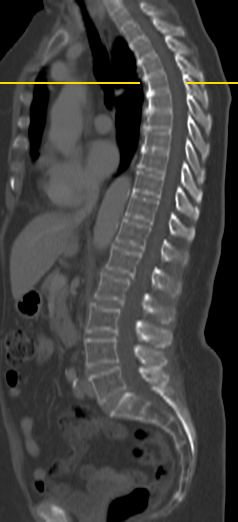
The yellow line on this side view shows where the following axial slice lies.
Level: T5.
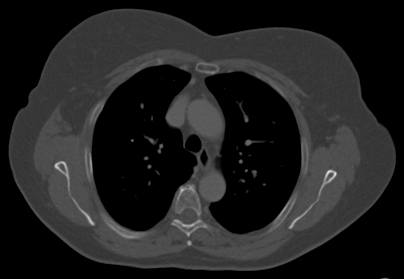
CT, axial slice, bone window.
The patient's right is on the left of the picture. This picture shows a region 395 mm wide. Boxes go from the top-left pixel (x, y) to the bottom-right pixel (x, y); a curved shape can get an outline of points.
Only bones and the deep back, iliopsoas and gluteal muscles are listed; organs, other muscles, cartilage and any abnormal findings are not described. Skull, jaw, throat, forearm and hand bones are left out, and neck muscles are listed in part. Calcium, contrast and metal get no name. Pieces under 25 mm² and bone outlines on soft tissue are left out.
| Structure | Location |
|---|---|
| T5 vertebra | (175, 185) to (201, 216) and (171, 219) to (216, 235) |
| left 3rd rib | (263, 85) to (285, 100) |
| left 4th rib | (302, 142) to (307, 175) |
| left 5th rib | (268, 194) to (296, 232) |
| right 3rd rib | (142, 51) to (161, 69) |
| right 4th rib | (89, 102) to (104, 124) |
| right 5th rib | (85, 148) to (91, 181) |
| right 6th rib | (103, 214) to (142, 238) |
| sternum | (196, 63) to (218, 73) |
| left scapula | outline (329, 169) (336, 172) (335, 177) (322, 188) (317, 201) (308, 211) (289, 227) (292, 221) (317, 198) (325, 173) |
| right scapula | outline (59, 161) (63, 161) (67, 165) (71, 195) (90, 216) (93, 224) (88, 221) (71, 198) (66, 177) (54, 166) |
| left deep back muscles | (194, 229) to (217, 245) |
| right deep back muscles | (157, 228) to (184, 244) |